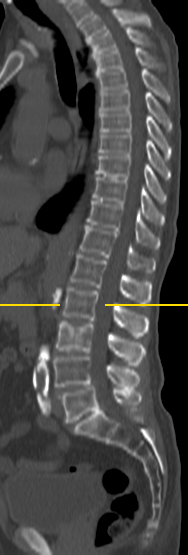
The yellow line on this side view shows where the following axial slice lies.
The line crosses the L2 vertebral body.
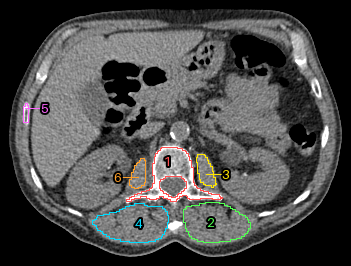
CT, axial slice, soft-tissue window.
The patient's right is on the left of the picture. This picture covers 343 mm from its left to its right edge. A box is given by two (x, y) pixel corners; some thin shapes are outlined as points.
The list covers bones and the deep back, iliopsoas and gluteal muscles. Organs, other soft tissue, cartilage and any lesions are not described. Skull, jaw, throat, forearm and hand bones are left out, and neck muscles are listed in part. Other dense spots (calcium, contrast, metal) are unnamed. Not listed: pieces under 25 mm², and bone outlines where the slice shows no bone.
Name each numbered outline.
1: L2 vertebra
2: left deep back muscles
3: left psoas
4: right deep back muscles
5: right 10th rib
6: right psoas
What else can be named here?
Part of L1: (167, 222)-(180, 229)
Left 8th rib: (296, 57)-(304, 64)
Left 9th rib: (311, 78)-(319, 96)
Left 10th rib: (322, 126)-(327, 145)
Left 11th rib: (294, 189)-(309, 202)
Left 12th rib: (260, 211)-(275, 214)
Right 9th rib: (37, 72)-(45, 81)
Right 11th rib: (31, 168)-(41, 187)
Right 12th rib: (68, 208)-(81, 214)